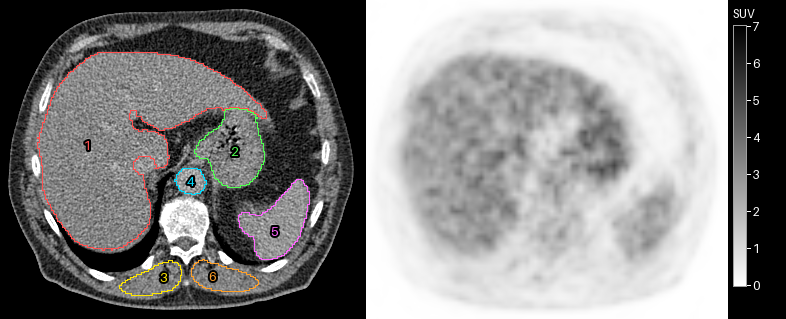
[18F]FDG PET/CT, axial view; CT on the left, PET in inverted gray scale on the right.
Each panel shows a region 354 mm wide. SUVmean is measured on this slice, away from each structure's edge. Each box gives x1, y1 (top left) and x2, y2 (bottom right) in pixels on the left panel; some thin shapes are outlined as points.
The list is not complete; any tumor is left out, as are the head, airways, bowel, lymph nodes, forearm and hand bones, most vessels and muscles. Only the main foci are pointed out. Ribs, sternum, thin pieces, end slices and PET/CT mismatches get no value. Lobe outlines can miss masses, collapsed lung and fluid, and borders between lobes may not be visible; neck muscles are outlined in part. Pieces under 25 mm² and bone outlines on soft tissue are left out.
Level of the lung bases and upper abdomen.
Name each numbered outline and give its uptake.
1: liver, SUVmean 2.7
2: stomach, SUVmean 3.4; within 1 cm of its outline or inside it: peak SUV 5.1 in this picture
3: right deep back muscles, SUVmean 0.9
4: aorta, SUVmean 2.5
5: spleen, SUVmean 2.3
6: left deep back muscles, SUVmean 0.7
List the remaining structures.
Right lower lobe: outline 159,199 157,234 138,265 126,270 99,270 85,264 68,244 67,240 77,248 104,256 127,251 144,239 156,221; SUVmean 1.0
Inferior vena cava: x1=134 y1=157 x2=155 y2=173; SUVmean 2.0
Portal and splenic vein: x1=130 y1=111 x2=135 y2=119
Vertebra: x1=161 y1=202 x2=209 y2=264; SUVmean 1.9
Right ribs: x1=41 y1=82 x2=50 y2=110 and x1=31 y1=154 x2=38 y2=174 and x1=44 y1=209 x2=58 y2=233 and x1=141 y1=257 x2=152 y2=268 and x1=90 y1=269 x2=112 y2=279
Left ribs: x1=304 y1=74 x2=318 y2=96 and x1=322 y1=140 x2=329 y2=162 and x1=311 y1=200 x2=321 y2=225 and x1=219 y1=252 x2=232 y2=264 and x1=262 y1=260 x2=286 y2=270